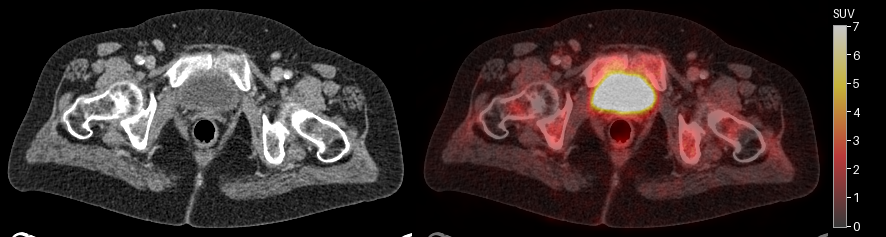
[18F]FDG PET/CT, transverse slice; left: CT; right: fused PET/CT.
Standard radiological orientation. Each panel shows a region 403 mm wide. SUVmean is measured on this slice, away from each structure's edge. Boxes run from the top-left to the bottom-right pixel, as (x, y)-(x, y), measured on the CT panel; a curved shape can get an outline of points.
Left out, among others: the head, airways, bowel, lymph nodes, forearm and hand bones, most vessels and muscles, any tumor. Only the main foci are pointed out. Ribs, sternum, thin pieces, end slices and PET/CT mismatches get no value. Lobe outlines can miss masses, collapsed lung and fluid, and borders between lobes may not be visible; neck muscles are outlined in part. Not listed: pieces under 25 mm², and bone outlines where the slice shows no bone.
The slice passes through the pelvis.
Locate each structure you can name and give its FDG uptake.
Urinary bladder, (177, 70)-(239, 109), peak above SUV 7, the top of the scale. Left femoral artery at (284, 69)-(291, 78). The right femoral artery is at (135, 56)-(143, 64). Left femoral vein at (271, 68)-(282, 81). The right femoral vein is at (144, 56)-(154, 67). Left gluteus maximus (226, 154)-(371, 199): SUVmean 0.6. The right gluteus maximus is at outline (49, 132) (74, 145) (103, 149) (150, 166) (170, 177) (171, 184) (159, 190) (137, 187) (103, 171) (41, 158) (38, 145), SUVmean 0.6. Left iliopsoas, (294, 77)-(327, 111), SUVmean 0.9. The right iliopsoas is at (103, 57)-(133, 79), SUVmean 0.9. Left ischium, (263, 114)-(288, 164), SUVmean 2.2. Left pubic bone, (215, 56)-(250, 90), SUVmean 2.4. Right acetabulum and ischium, (121, 92)-(156, 148), SUVmean 2.0. Right pubic bone (166, 54)-(210, 87): SUVmean 2.5. Left femur (291, 109)-(349, 161): SUVmean 1.0. Right femur, (63, 82)-(142, 138), SUVmean 1.0.